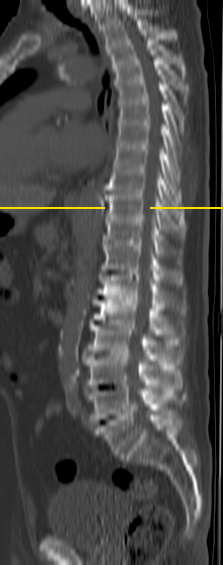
Sagittal CT along the spine; the yellow line, broken over the vertebra, marks the level of the next picture.
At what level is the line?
Level: T10.
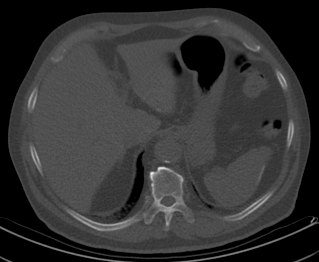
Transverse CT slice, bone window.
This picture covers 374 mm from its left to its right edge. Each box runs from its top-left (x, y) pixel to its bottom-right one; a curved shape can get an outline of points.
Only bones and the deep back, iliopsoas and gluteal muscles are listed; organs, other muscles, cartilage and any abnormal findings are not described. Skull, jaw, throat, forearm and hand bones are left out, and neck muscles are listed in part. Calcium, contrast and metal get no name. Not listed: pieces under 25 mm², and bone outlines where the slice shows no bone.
Labeled structures:
Part of T9: (165, 214) to (171, 226)
T10 vertebra: (144, 167) to (193, 223)
Left 8th rib: (276, 71) to (286, 89)
Left 9th rib: (287, 121) to (293, 146)
Left 10th rib: outline (270, 191) (272, 193) (266, 200) (242, 218) (237, 220) (223, 219) (224, 217) (240, 213)
Right 8th rib: (28, 88) to (36, 111)
Right 9th rib: (30, 145) to (42, 174)
Right 10th rib: outline (66, 209) (100, 224) (113, 225) (134, 216) (138, 220) (118, 229) (99, 230) (80, 221)
Left deep back muscles: (172, 216) to (216, 236)
Right deep back muscles: (123, 217) to (162, 239)